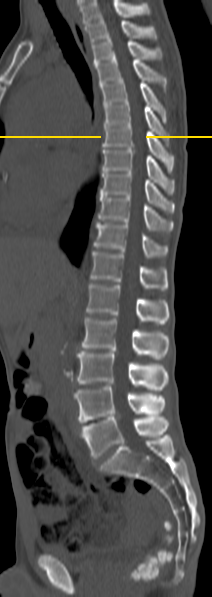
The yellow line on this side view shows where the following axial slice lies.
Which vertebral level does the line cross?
The line runs through the body of T7.
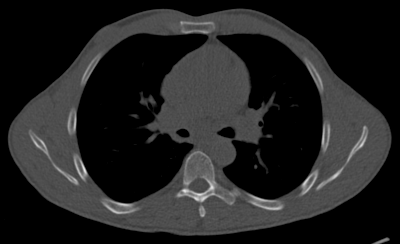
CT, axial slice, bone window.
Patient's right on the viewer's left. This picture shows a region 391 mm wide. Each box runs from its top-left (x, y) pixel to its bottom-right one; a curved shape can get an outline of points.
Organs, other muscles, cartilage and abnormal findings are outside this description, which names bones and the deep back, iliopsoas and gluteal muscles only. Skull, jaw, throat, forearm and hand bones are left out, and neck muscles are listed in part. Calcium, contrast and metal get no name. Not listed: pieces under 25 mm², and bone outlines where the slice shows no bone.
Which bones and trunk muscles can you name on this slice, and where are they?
Part of T6: (199, 206) to (205, 216). T7 vertebra: (175, 152) to (234, 203). The left 4th rib is at (305, 59) to (322, 92). Left 5th rib at (322, 124) to (328, 152). The left 6th rib is at (298, 170) to (316, 195). The left 7th rib is at outline (233, 188) (244, 195) (248, 193) (257, 198) (281, 202) (282, 206) (279, 209) (261, 208) (241, 196) (236, 196) (231, 190). Right 4th rib at (81, 55) to (99, 86). Right 5th rib: (68, 110) to (76, 135). Right 6th rib: (74, 155) to (87, 181). Right 7th rib at (103, 199) to (139, 212). The sternum is at (180, 21) to (213, 33). Left scapula: outline (364, 126) (367, 128) (367, 136) (363, 145) (353, 154) (335, 178) (316, 189) (322, 181) (343, 165). Right scapula: outline (29, 131) (32, 131) (44, 142) (54, 163) (74, 177) (78, 184) (71, 182) (54, 167) (44, 152) (34, 144). Left deep back muscles at (206, 199) to (247, 221). Right deep back muscles at (151, 199) to (196, 223).